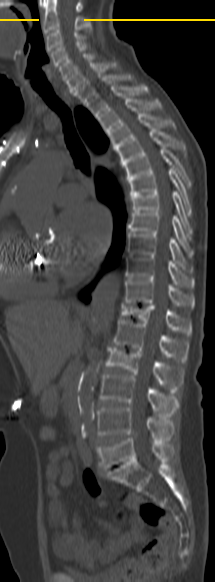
Sagittal CT along the spine; the yellow line, broken over the vertebra, marks the level of the next picture.
The line runs through the body of C2.
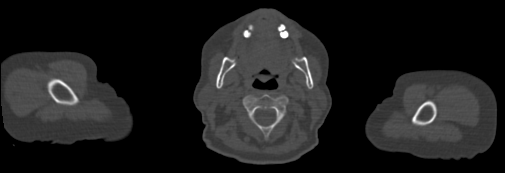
CT, axial slice, bone window.
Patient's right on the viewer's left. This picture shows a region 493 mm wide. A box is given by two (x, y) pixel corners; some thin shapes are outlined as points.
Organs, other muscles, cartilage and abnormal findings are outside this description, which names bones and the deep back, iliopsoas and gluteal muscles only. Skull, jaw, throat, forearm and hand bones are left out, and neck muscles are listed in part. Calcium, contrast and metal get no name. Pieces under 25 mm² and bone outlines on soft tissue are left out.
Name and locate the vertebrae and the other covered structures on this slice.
Labeled structures:
- C2 vertebra: (243, 94)-(288, 139)
- Left humerus: (412, 100)-(437, 125)
- Right humerus: (46, 78)-(77, 105)